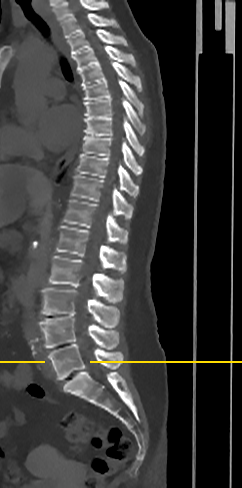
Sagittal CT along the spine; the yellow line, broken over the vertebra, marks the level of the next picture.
Level: L5.
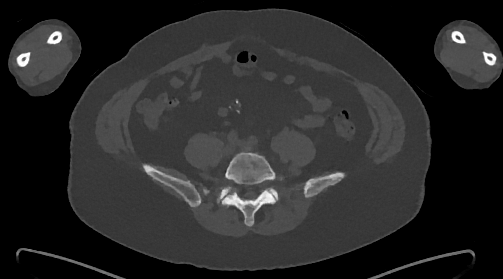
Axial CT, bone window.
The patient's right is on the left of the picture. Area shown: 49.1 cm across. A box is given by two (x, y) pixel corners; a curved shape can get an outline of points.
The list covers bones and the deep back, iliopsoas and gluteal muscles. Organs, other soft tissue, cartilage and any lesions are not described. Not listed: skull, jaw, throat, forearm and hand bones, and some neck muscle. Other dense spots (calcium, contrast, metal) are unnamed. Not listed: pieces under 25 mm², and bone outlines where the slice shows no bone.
The L5 vertebra is at (225, 152)-(274, 184) and outline (265, 191) (273, 197) (274, 202) (263, 204) (255, 211) (251, 225) (245, 224) (245, 215) (239, 208) (222, 204) (228, 195) (236, 194) (245, 202) (258, 199). Left ilium at (303, 171)-(345, 198). Right ilium at outline (140, 163) (188, 180) (201, 197) (201, 204) (191, 207) (178, 191) (146, 173). The sacrum is at (203, 186)-(210, 194). The left deep back muscles are at (257, 200)-(305, 233). The right deep back muscles are at (200, 200)-(244, 234). The right gluteus medius is at (154, 182)-(179, 199). The left psoas is at (272, 131)-(311, 165). The right psoas is at (186, 134)-(222, 168). The right iliacus is at (168, 169)-(182, 176).